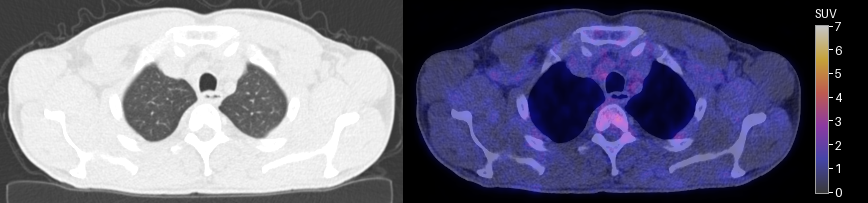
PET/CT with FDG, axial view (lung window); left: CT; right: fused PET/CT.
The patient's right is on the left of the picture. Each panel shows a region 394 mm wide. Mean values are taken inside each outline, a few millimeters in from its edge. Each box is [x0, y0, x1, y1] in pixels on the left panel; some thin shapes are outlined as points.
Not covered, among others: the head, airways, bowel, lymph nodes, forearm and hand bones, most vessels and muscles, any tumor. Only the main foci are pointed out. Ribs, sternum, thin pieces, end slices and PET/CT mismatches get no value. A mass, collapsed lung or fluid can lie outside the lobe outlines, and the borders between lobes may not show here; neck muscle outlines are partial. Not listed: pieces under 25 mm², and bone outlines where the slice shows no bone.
The slice passes through the chest.
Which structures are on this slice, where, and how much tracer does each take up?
Structures:
- Left upper lobe: [219, 63, 286, 138]; SUVmean about 0.6
- Right upper lobe: [122, 63, 197, 141]; SUVmean about 0.7
- Left deep back muscles: [212, 145, 243, 173]; SUVmean about 1.0
- Right deep back muscles: [164, 146, 200, 176]; SUVmean about 0.8
- Left clavicle: [225, 42, 237, 55]
- Right clavicle: [174, 45, 183, 55]
- Left scapula: outline 351,112 355,112 358,118 339,134 331,161 336,174 324,175 327,159 323,154 263,170 268,164 287,156 320,149 331,138 337,118; SUVmean about 1.1
- Right scapula: outline 45,110 63,113 68,136 83,152 103,149 110,156 126,156 133,164 139,165 137,170 132,173 122,165 111,165 100,157 97,163 96,160 87,161 83,177 73,175 71,170 78,166 80,158 66,140 60,123 48,118
- Sternum: [170, 26, 234, 46]
- Vertebra: outline 200,105 215,108 219,118 218,132 229,139 216,144 207,156 209,173 205,173 207,167 202,154 185,141 187,136 195,136 200,142 209,142 217,133 207,124 190,129 191,113; SUVmean about 2.4
- Right ribs: [133, 49, 152, 73] and [110, 97, 121, 118] and [119, 136, 138, 150]
- Left ribs: [250, 51, 274, 75] and [287, 99, 298, 119] and [258, 139, 285, 150]